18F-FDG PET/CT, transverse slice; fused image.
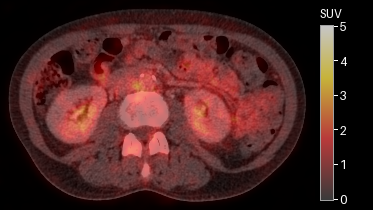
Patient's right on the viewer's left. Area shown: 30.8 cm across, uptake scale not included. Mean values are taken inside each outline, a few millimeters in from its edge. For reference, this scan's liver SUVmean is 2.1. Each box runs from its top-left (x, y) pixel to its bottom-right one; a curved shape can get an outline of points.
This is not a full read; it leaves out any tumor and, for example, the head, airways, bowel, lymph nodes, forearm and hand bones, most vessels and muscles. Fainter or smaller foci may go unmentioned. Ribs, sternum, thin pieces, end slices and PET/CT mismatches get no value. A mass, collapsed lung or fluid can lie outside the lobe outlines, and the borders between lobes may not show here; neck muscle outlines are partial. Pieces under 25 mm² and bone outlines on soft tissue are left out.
Abdominal level.
| Structure | Location | Uptake |
|---|---|---|
| left kidney | (184, 90) to (229, 141) | SUVmean 1.6, below the liver |
| right kidney | (47, 85) to (106, 142) | SUVmean 1.4, below the liver |
| aorta | (138, 73) to (155, 89) | SUVmean 1.8, similar to the liver |
| inferior vena cava | (115, 79) to (135, 95) | SUVmean 1.5, below the liver |
| left deep back muscles | (153, 145) to (205, 186) | SUVmean 0.6 |
| right deep back muscles | (81, 151) to (138, 186) | SUVmean 0.6 |
| left psoas | (170, 99) to (191, 135) | SUVmean 0.7 |
| right psoas | (95, 103) to (115, 139) | SUVmean 0.8 |
| vertebrae (parts of two levels) | (119, 91) to (168, 126) and (155, 131) to (168, 153) and (122, 133) to (134, 155) and (130, 139) to (140, 155) and (150, 139) to (160, 153) and (142, 165) to (148, 175) | - |